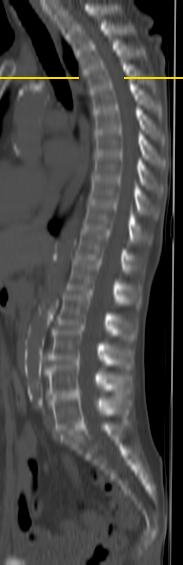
Sagittal CT along the spine; the yellow line, broken over the vertebra, marks the level of the next picture.
The slice is at T5.
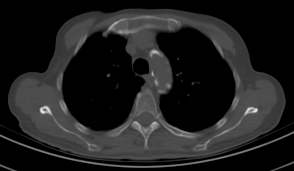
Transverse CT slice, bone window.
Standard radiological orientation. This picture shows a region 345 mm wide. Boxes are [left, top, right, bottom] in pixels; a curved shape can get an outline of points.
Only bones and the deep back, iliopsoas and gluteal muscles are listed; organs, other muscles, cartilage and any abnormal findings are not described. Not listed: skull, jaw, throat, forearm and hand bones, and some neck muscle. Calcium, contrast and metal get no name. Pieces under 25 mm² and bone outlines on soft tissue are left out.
T5 vertebra at [134, 90, 157, 116] and [131, 123, 159, 148]. Part of T6: [151, 122, 157, 125]. Left 2nd rib at [214, 41, 222, 55]. The left 3rd rib is at [234, 72, 239, 86]. Left 4th rib at [232, 97, 238, 109]. Left 5th rib: [216, 118, 225, 128]. Left 6th rib at [158, 115, 197, 137]. Right 1st rib at [106, 26, 114, 32]. The right 2nd rib is at [74, 36, 85, 53]. Right 3rd rib: [57, 74, 61, 89]. Right 4th rib: [60, 101, 67, 114]. Right 5th rib at [76, 123, 87, 133]. Right 6th rib: [108, 120, 131, 136]. Sternum at [124, 15, 170, 32]. Left scapula at outline 248,107 254,107 257,110 256,112 246,114 239,123 233,128 212,138 204,149 195,148 196,145 204,143 217,134 235,125. Right scapula at outline 44,105 50,108 53,116 60,125 76,133 89,143 95,144 98,148 89,149 80,137 64,130 49,114 41,113 40,108. Left deep back muscles: [150, 131, 172, 147]. Right deep back muscles: [120, 130, 142, 146].